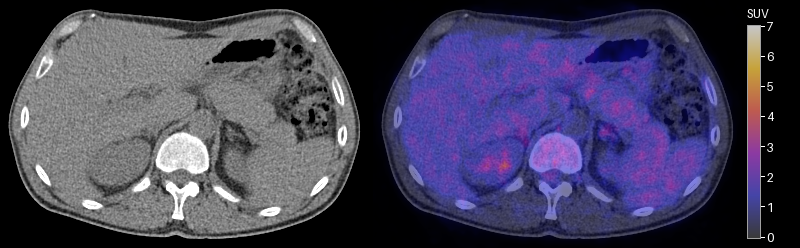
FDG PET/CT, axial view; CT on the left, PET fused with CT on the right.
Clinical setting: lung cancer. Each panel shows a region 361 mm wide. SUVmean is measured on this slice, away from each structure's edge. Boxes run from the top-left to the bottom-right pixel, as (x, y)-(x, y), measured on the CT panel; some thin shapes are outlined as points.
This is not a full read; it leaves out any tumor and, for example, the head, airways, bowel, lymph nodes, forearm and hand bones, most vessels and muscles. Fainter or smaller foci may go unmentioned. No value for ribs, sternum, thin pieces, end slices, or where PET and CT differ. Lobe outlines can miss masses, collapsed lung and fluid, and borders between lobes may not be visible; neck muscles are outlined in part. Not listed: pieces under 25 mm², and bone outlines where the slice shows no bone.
Abdominal level.
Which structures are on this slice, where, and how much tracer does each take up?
Outlined structures:
- Left adrenal gland: (226, 125)-(238, 136)
- Right adrenal gland: (142, 130)-(158, 136)
- Left kidney: (225, 150)-(242, 178)
- Right kidney: (88, 139)-(150, 184); SUVmean 2.0
- Liver: (29, 24)-(230, 196); SUVmean 1.6
- Pancreas: (206, 79)-(296, 144); SUVmean 1.9
- Spleen: (245, 137)-(333, 204); SUVmean 1.9
- Stomach: (203, 36)-(281, 112); SUVmean 1.2
- Aorta: (188, 111)-(215, 136); SUVmean 1.0
- Inferior vena cava: (143, 113)-(173, 130); SUVmean 1.8
- Portal and splenic vein: (123, 96)-(144, 104)
- Left deep back muscles: (186, 194)-(249, 229); SUVmean 0.6
- Right deep back muscles: (108, 191)-(172, 224); SUVmean 0.7
- Vertebrae (parts of two levels): (156, 133)-(209, 172) and (191, 182)-(198, 192) and (166, 184)-(195, 218); SUVmean 2.1
- Right ribs: (37, 57)-(52, 76) and (22, 107)-(27, 126) and (36, 165)-(48, 184) and (133, 178)-(150, 190) and (82, 201)-(101, 207)
- Left ribs: (333, 77)-(342, 104) and (339, 125)-(346, 144) and (311, 177)-(327, 195) and (214, 186)-(238, 201) and (260, 207)-(279, 215)